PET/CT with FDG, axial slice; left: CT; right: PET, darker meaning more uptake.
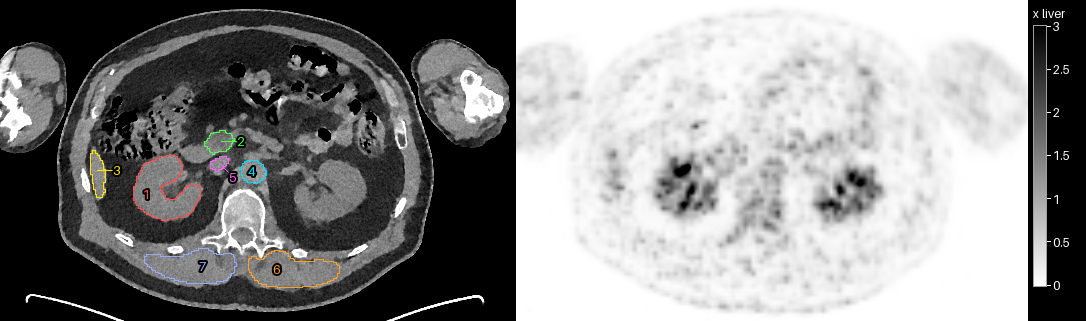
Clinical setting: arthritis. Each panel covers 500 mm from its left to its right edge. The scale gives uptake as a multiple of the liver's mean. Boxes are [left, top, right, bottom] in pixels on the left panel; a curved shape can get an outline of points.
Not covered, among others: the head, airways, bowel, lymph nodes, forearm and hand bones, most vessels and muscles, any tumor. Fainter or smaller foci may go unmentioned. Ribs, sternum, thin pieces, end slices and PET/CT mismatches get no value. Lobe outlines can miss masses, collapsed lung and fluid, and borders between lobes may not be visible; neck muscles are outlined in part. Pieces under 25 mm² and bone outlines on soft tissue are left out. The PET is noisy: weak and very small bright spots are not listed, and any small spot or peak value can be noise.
The slice passes through the abdomen.
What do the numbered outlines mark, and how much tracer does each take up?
1: right kidney, mean uptake 1.6 times the liver's
2: pancreas, mean uptake 0.6 times the liver's
3: liver, mean uptake on this slice 0.9 times the whole liver's mean
4: aorta, mean uptake 0.9 times the liver's
5: inferior vena cava
6: left deep back muscles, mean uptake 0.3 times the liver's
7: right deep back muscles, mean uptake 0.3 times the liver's
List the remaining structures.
Left kidney: [295, 160, 366, 220]; mean uptake 1.6 times the liver's
Right psoas: [211, 221, 216, 227]
Right humerus: [0, 89, 29, 137]; mean uptake 0.2 times the liver's
Vertebra: [201, 189, 283, 255]; mean uptake 0.9 times the liver's
Right ribs: [81, 168, 90, 190] and [115, 234, 131, 246] and [167, 245, 183, 253]
Left ribs: [395, 127, 407, 147] and [395, 197, 405, 216] and [349, 244, 367, 255] and [291, 248, 307, 257]
On PET there is increased uptake at [304, 199, 324, 212], [320, 184, 328, 195] and [331, 171, 350, 187], in or next to the left kidney (brightest of these: peak over 3 x liver, where the scale ends). Increased uptake in or close to the right kidney lies at [145, 181, 156, 188], [157, 163, 175, 177] and [163, 182, 179, 210]; highest among them: peak over 3 x liver, where the scale ends.